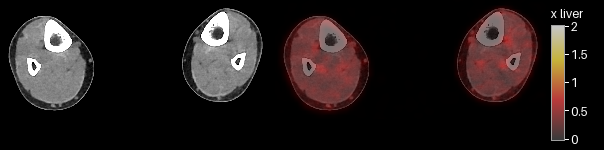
FDG PET/CT, transverse slice; CT on the left, PET fused with CT on the right.
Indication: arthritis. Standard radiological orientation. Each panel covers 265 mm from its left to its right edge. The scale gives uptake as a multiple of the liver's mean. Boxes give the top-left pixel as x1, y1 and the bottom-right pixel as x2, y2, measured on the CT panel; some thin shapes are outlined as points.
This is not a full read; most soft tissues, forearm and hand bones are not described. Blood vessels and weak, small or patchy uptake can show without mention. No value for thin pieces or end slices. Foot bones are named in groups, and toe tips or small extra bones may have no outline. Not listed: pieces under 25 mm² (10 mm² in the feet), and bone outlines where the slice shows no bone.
Lower legs.
Outlined structures:
Left fibula: x1=232 y1=53 x2=245 y2=69
Right fibula: x1=26 y1=58 x2=41 y2=75
Left tibia: x1=201 y1=12 x2=229 y2=46; about 0.1 x liver
Right tibia: x1=43 y1=19 x2=71 y2=52; about 0.1 x liver